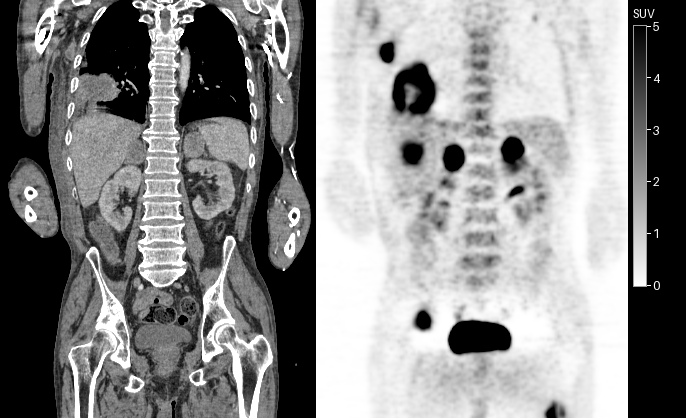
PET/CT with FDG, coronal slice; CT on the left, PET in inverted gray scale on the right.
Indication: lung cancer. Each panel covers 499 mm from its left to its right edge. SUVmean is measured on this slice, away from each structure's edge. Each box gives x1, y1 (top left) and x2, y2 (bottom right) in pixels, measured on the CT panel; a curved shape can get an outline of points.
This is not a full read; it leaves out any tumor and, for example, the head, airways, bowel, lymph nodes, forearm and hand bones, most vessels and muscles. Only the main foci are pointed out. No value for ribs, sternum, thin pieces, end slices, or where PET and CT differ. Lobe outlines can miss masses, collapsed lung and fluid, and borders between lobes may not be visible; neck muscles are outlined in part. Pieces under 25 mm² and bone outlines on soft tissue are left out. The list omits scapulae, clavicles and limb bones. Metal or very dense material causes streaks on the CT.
The plane lies in the back part of the trunk.
Anatomy and uptake:
Right adrenal: x1=134 y1=140 x2=140 y2=144
Left kidney: x1=185 y1=160 x2=234 y2=219; mean SUV 1.9, above the liver
Right kidney: x1=98 y1=165 x2=140 y2=231; mean SUV 2.1, above the liver
Liver: x1=71 y1=111 x2=140 y2=206; mean SUV 1.4
Lower lobe of the left lung: x1=179 y1=34 x2=249 y2=124; mean SUV 0.3, well below the liver
Lower lobe of the right lung: x1=80 y1=36 x2=149 y2=122; mean SUV 0.6, below the liver
Upper lobe of the left lung: x1=183 y1=6 x2=243 y2=65; mean SUV 0.4, well below the liver
Upper lobe of the right lung: x1=86 y1=0 x2=147 y2=47; mean SUV 0.5, well below the liver
Spleen: x1=199 y1=116 x2=248 y2=169; mean SUV 1.4, similar to the liver
Aorta: x1=179 y1=49 x2=189 y2=91
Right iliac or femoral vein: x1=133 y1=277 x2=139 y2=283
Left gluteus medius: x1=230 y1=250 x2=267 y2=329; mean SUV 0.6
Right gluteus medius: x1=60 y1=261 x2=90 y2=345; mean SUV 0.4
Left gluteus minimus: outline 224,280 227,280 229,284 232,302 248,324 248,330 244,330 239,326 223,300 222,285; mean SUV 0.4
Right gluteus minimus: outline 94,280 101,293 101,306 91,328 76,341 72,341 77,327 80,326 91,302; mean SUV 0.2
Left psoas muscle: outline 181,181 187,205 201,242 201,256 196,262 193,261 188,252 185,215 182,210 183,194 179,189; mean SUV 0.6
Left iliopsoas muscle: x1=202 y1=263 x2=220 y2=287; mean SUV 1.0
Right psoas muscle: x1=124 y1=200 x2=140 y2=268 and x1=140 y1=188 x2=142 y2=194; mean SUV 0.6
Right iliopsoas muscle: x1=104 y1=277 x2=126 y2=298; mean SUV 0.6
Left pelvic bone: x1=200 y1=235 x2=234 y2=363 and x1=188 y1=369 x2=204 y2=384; mean SUV 0.3
Right pelvic bone: outline 91,247 95,247 97,250 99,271 107,288 117,299 123,310 123,320 128,332 129,361 129,365 125,369 112,359 115,340 107,332 99,331 96,328 96,320 101,311 103,297 94,268 86,256 86,252 and x1=124 y1=374 x2=143 y2=391; mean SUV 0.5 outside the focus
Sacrum: x1=141 y1=268 x2=182 y2=286; mean SUV 1.6
Vertebrae (parts of 15 levels): x1=157 y1=0 x2=171 y2=2 and x1=145 y1=0 x2=163 y2=11 and x1=167 y1=0 x2=187 y2=14 and x1=154 y1=12 x2=161 y2=32 and x1=168 y1=12 x2=177 y2=32 and x1=152 y1=34 x2=176 y2=48 and x1=149 y1=51 x2=176 y2=65 and x1=150 y1=68 x2=174 y2=82 and x1=150 y1=84 x2=177 y2=98 and x1=150 y1=100 x2=177 y2=115 and x1=143 y1=118 x2=176 y2=133 and x1=143 y1=137 x2=178 y2=152 and x1=145 y1=156 x2=177 y2=172 and x1=143 y1=179 x2=180 y2=196 and x1=143 y1=201 x2=182 y2=219 and x1=139 y1=223 x2=184 y2=243 and x1=138 y1=245 x2=184 y2=266; mean SUV 1.6
Right ribs: x1=132 y1=1 x2=144 y2=9 and x1=92 y1=6 x2=105 y2=22 and x1=139 y1=14 x2=152 y2=22 and x1=149 y1=29 x2=154 y2=40 and x1=80 y1=33 x2=88 y2=46 and x1=74 y1=55 x2=79 y2=67 and x1=71 y1=77 x2=76 y2=92 and x1=68 y1=103 x2=73 y2=117 and x1=65 y1=130 x2=70 y2=144 and x1=68 y1=158 x2=71 y2=169 and x1=72 y1=188 x2=76 y2=197
Left ribs: x1=187 y1=0 x2=203 y2=7 and x1=222 y1=8 x2=236 y2=23 and x1=181 y1=14 x2=192 y2=22 and x1=175 y1=26 x2=182 y2=38 and x1=238 y1=34 x2=245 y2=48 and x1=244 y1=57 x2=250 y2=70 and x1=247 y1=79 x2=253 y2=95 and x1=249 y1=103 x2=255 y2=118 and x1=251 y1=126 x2=255 y2=142 and x1=249 y1=154 x2=253 y2=166 and x1=247 y1=184 x2=249 y2=191
On PET there is increased uptake at x1=193 y1=186 x2=206 y2=195, in or next to the left kidney (peak above the display maximum of SUV 5). Increased uptake in or close to the right kidney lies at x1=127 y1=181 x2=129 y2=183; SUV up to 4.4 here.
Increased uptake in the chest, right of the midline, next to the lower lobe of the right lung and the liver covers x1=76 y1=61 x2=119 y2=114 (peak above the display maximum of SUV 5). Focal uptake in the chest, right of the midline, next to a right rib, at x1=62 y1=41 x2=78 y2=62: peak above the display maximum of SUV 5. There is a focus of increased uptake in the right pelvic bone (peak above the display maximum of SUV 5), at x1=99 y1=310 x2=114 y2=328. There is a focus of increased uptake in the left thigh (peak above the display maximum of SUV 5), at x1=230 y1=404 x2=240 y2=417. A focus of increased uptake lies in the chest, near the midline, next to the spine, at x1=158 y1=98 x2=168 y2=100; SUV up to 3.7 here. There is a focus of increased uptake in the chest, near the midline, next to the spine and a right rib (SUV up to 3.0 here), at x1=155 y1=33 x2=161 y2=35. Uptake next to a vertebra can come from degenerative change or muscle, though infection, inflammation or a tumor can look alike.
Further areas of uptake in the abdomen or pelvis: x1=132 y1=320 x2=193 y2=353, x1=185 y1=136 x2=207 y2=169, x1=127 y1=145 x2=147 y2=170 and x1=87 y1=143 x2=106 y2=164; highest among them: peak above the display maximum of SUV 5.